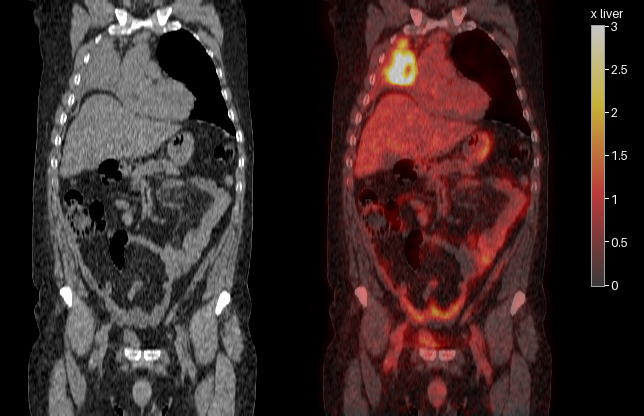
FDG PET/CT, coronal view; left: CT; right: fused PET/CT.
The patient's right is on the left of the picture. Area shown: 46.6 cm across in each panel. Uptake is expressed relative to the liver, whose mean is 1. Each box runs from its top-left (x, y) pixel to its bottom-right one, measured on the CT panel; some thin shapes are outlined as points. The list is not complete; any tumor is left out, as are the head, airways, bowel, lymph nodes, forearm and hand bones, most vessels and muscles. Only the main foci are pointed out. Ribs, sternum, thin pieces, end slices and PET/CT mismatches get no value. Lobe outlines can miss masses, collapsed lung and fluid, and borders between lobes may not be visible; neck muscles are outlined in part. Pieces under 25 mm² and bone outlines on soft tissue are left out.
The plane lies in the front part of the trunk.
| Structure | Location | Uptake |
|---|---|---|
| urinary bladder | (125, 332) to (139, 346) | peak uptake 1.4 times the liver's mean |
| liver | (59, 94) to (181, 177) | here 1.0 times the whole liver's mean |
| left lower lobe | (191, 91) to (234, 133) | mean uptake 0.1 times the liver's |
| right middle lobe | (85, 75) to (90, 83) | - |
| left upper lobe | (158, 31) to (220, 108) | mean uptake 0.2 times the liver's |
| pancreas | (131, 156) to (179, 184) | mean uptake 0.7 times the liver's |
| spleen | (225, 175) to (232, 184) | - |
| stomach | (167, 131) to (193, 165) | mean uptake 0.9 times the liver's |
| myocardium | outline (158, 81) (179, 81) (193, 94) (193, 108) (187, 118) (183, 118) (182, 121) (163, 121) (162, 118) (156, 118) (148, 103) (153, 103) (166, 116) (181, 116) (185, 112) (188, 102) (185, 94) (178, 87) (161, 87) (158, 90) (155, 87) | - |
| right atrium | (114, 81) to (143, 112) | mean uptake 0.8 times the liver's |
| left ventricle | (147, 88) to (187, 115) | mean uptake 0.8 times the liver's |
| right ventricle | (138, 106) to (155, 118) | - |
| aorta | (122, 41) to (149, 93) | mean uptake 0.8 times the liver's |
| left external iliac or femoral artery | outline (176, 325) (179, 325) (184, 332) (184, 340) (188, 356) (193, 363) (193, 368) (190, 368) (188, 365) (185, 347) (183, 346) (182, 341) (177, 337) | - |
| right external iliac or femoral artery | outline (103, 325) (110, 325) (110, 327) (107, 328) (106, 334) (104, 335) (104, 337) (102, 338) (102, 340) (100, 340) (99, 343) (96, 344) (96, 362) (95, 365) (89, 365) (90, 357) (92, 356) (93, 350) (95, 349) (96, 346) (96, 338) (97, 335) (99, 334) (100, 328) (102, 328) | - |
| left external iliac or femoral vein | (174, 338) to (186, 365) | - |
| right external iliac or femoral vein | (97, 338) to (107, 362) | - |
| portal and splenic vein | (154, 169) to (162, 171) | - |
| pulmonary artery | (144, 63) to (159, 77) | mean uptake 0.8 times the liver's |
| left iliopsoas | (188, 300) to (216, 362) | mean uptake 0.3 times the liver's |
| right iliopsoas | (69, 300) to (96, 352) | mean uptake 0.4 times the liver's |
| left ilium | (216, 291) to (229, 315) | - |
| left pubic bone near the pubic tubercle | (144, 350) to (159, 359) | mean uptake 0.8 times the liver's |
| right pubic bone near the pubic tubercle | (125, 347) to (140, 359) | mean uptake 0.9 times the liver's |
| right ilium | (60, 288) to (71, 306) | - |
| left clavicle | (157, 9) to (171, 27) | mean uptake 0.7 times the liver's |
| right clavicle | (116, 9) to (126, 27) | - |
| sternum | (125, 19) to (152, 33) | - |
| right ribs | (96, 34) to (99, 43) and (84, 53) to (88, 62) and (75, 75) to (79, 83) and (69, 97) to (73, 105) and (61, 113) to (65, 124) and (55, 138) to (59, 143) and (51, 160) to (56, 168) and (52, 178) to (56, 184) | - |
| left ribs | (194, 34) to (198, 40) and (207, 50) to (212, 55) and (216, 69) to (220, 77) and (221, 91) to (226, 99) and (228, 113) to (233, 121) and (237, 131) to (241, 140) and (239, 160) to (243, 168) and (236, 181) to (241, 190) | - |
An area of increased uptake lies in the chest, right of the midline, next to the aorta, covering (87, 38) to (121, 87); peak above 3 times the liver's mean, the top of the scale.